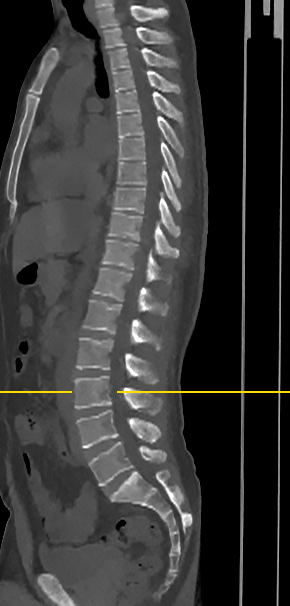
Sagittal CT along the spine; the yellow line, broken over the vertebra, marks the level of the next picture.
The line runs through the body of L3.
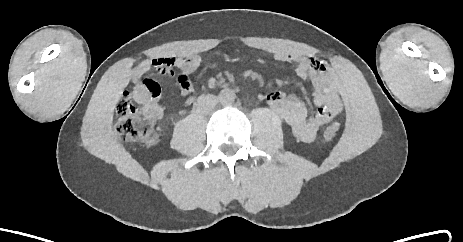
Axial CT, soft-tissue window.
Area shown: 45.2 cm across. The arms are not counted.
Tissue areas on this L3 slice:
Subcutaneous fat: 186 cm²
Visceral fat: 105 cm²
Skeletal muscle: 172 cm², mean density 51 HU